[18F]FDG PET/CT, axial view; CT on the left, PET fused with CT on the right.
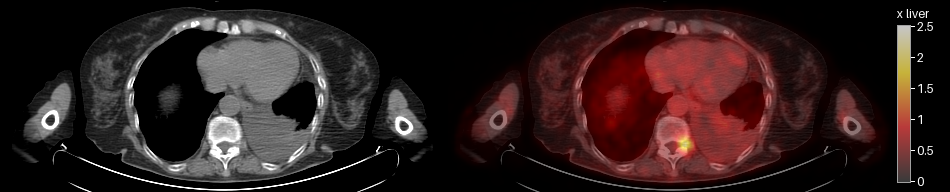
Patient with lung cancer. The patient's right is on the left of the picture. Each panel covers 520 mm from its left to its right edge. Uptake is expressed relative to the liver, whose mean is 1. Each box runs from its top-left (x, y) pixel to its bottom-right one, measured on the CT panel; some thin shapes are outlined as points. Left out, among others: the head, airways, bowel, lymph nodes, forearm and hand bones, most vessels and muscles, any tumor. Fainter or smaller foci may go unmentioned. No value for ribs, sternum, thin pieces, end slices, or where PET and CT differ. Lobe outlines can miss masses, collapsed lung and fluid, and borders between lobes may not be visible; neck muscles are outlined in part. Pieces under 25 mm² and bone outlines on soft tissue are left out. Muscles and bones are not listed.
The slice passes through the chest.
| Structure | Location | Uptake |
|---|---|---|
| left lower lobe | (272, 82) to (315, 130) | - |
| right lower lobe | (134, 44) to (223, 161) | - |
| right middle lobe | outline (185, 30) (218, 32) (224, 35) (197, 49) (184, 43) (162, 49) (151, 63) (149, 75) (137, 84) (134, 83) (148, 55) | - |
| myocardium | outline (272, 43) (283, 43) (294, 49) (299, 66) (295, 78) (283, 93) (271, 101) (260, 102) (246, 94) (241, 78) (252, 58) | - |
| right atrium | (196, 49) to (233, 88) | mean uptake 0.7 times the liver's |
| left ventricle | (250, 49) to (293, 95) | mean uptake 0.6 times the liver's |
| right ventricle | (215, 40) to (268, 80) | mean uptake 0.7 times the liver's |
| aorta | (219, 95) to (240, 115) | mean uptake 0.8 times the liver's |
| inferior vena cava | (206, 82) to (225, 93) | - |
There is a focus of increased uptake in the chest, left of the midline, next to the spine (peak uptake 2.1 times the liver's mean), at (231, 139) to (243, 149). At the edge of a vertebra, degenerative change or muscle can take up FDG; infection, inflammation or a tumor can look the same.